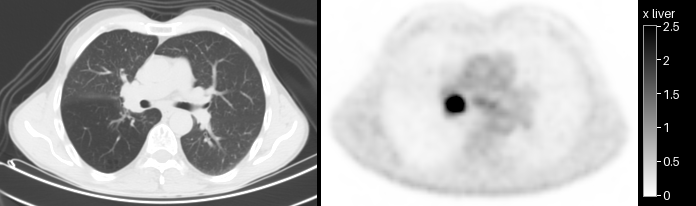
18F-FDG PET/CT, axial view (lung window); CT on the left, PET in inverted gray scale on the right.
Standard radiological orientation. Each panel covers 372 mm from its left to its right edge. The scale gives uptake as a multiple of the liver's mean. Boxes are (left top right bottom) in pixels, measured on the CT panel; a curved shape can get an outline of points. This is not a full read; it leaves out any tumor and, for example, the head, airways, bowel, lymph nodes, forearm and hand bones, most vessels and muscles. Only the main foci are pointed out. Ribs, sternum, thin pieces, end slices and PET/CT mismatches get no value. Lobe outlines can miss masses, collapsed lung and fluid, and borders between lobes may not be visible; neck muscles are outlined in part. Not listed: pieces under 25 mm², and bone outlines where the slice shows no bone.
Thoracic level.
Anatomy and uptake:
Lower lobe of the left lung: (181 117 262 175); about 0.2 x liver
Lower lobe of the right lung: (60 100 160 173); about 0.1 x liver
Upper lobe of the left lung: (155 30 264 120); about 0.2 x liver
Upper lobe of the right lung: (60 29 158 106); about 0.2 x liver
Aorta: (145 59 168 81) and (169 111 191 134); about 0.7 x liver
Pulmonary artery: (129 60 189 101) and (197 110 208 121); about 0.7 x liver
Left paraspinal muscles: (166 170 190 187); about 0.4 x liver
Right paraspinal muscles: (130 169 157 187); about 0.4 x liver
Left scapula: outline 295,122 293,132 288,137 282,139 268,157 262,161 254,163 257,159 267,155 271,151 276,140 287,133
Right scapula: outline 26,121 38,133 50,140 54,152 59,157 72,162 72,164 67,164 55,156 46,139 41,136 32,135 26,128
Sternum: (145 23 177 35)
Vertebrae (parts of two levels): (147 125 176 154) and (138 159 185 173) and (160 177 163 183); about 0.6 x liver
Right ribs: (76 33 97 57) and (54 88 60 109) and (55 121 63 138) and (66 146 79 165) and (93 171 113 179)
Left ribs: (223 30 239 44) and (263 77 269 94) and (264 110 270 129) and (250 140 261 159) and (210 170 235 181)
There is a focus of increased uptake in the right lung field, in or next to the lower lobe of the right lung (peak above the display maximum of 2.5 x liver), at (123 95 144 113).